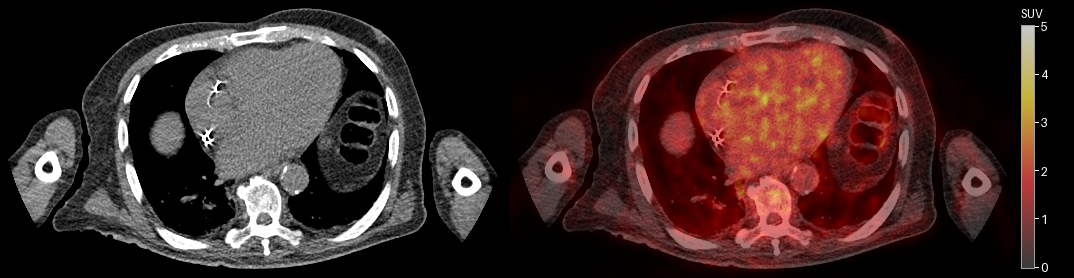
FDG PET/CT, axial slice; CT on the left, PET fused with CT on the right.
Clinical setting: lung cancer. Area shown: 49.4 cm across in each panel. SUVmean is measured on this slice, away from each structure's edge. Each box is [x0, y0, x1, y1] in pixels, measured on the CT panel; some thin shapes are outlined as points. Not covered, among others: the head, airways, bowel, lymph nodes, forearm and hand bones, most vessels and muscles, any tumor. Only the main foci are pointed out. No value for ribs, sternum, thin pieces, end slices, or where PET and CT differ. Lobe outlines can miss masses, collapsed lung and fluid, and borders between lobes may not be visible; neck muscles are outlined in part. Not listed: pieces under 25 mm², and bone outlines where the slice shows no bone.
Lower chest and upper abdomen.
[{"structure": "liver", "location": "[156, 118, 178, 149]"}, {"structure": "left lower lobe", "location": "[288, 142, 386, 229]", "uptake": "SUVmean about 1.0"}, {"structure": "right lower lobe", "location": "[137, 141, 233, 237]", "uptake": "SUVmean about 0.9"}, {"structure": "right middle lobe", "location": "[128, 52, 218, 174]", "uptake": "SUVmean about 0.6"}, {"structure": "left upper lobe", "location": "[337, 50, 381, 106]", "uptake": "SUVmean about 0.8"}, {"structure": "stomach", "location": "[323, 139, 329, 148]"}, {"structure": "myocardium", "location": "outline 303,46 329,49 338,58 341,78 332,111 321,131 307,145 291,149 288,144 310,129 322,108 331,78 327,58 318,52 299,55 279,75 266,97 253,103 248,101 277,62", "uptake": "SUVmean about 1.9"}, {"structure": "left atrium", "location": "[219, 122, 284, 172]", "uptake": "SUVmean about 1.9"}, {"structure": "right atrium", "location": "[185, 86, 233, 141]", "uptake": "SUVmean about 1.9"}, {"structure": "left ventricle", "location": "[248, 53, 330, 145]", "uptake": "SUVmean about 2.1"}, {"structure": "right ventricle", "location": "[213, 49, 295, 106]", "uptake": "SUVmean about 1.9"}, {"structure": "aorta", "location": "[280, 164, 309, 194]", "uptake": "SUVmean about 1.5"}, {"structure": "left deep back muscles", "location": "[271, 238, 309, 255]", "uptake": "SUVmean about 0.8"}, {"structure": "right deep back muscles", "location": "[222, 238, 261, 255]", "uptake": "SUVmean about 0.8"}, {"structure": "left humerus", "location": "[452, 168, 480, 195]", "uptake": "SUVmean about 0.5"}, {"structure": "right humerus", "location": "[35, 151, 60, 182]", "uptake": "SUVmean about 0.7"}, {"structure": "sternum", "location": "[231, 28, 264, 45]"}, {"structure": "vertebrae (parts of two levels)", "location": "[231, 178, 299, 246] and [262, 239, 269, 254]", "uptake": "SUVmean about 1.9"}, {"structure": "right ribs", "location": "[156, 46, 179, 63] and [125, 76, 138, 103] and [119, 121, 127, 151] and [126, 166, 141, 202] and [159, 230, 209, 248] and [225, 230, 236, 242]"}, {"structure": "left ribs", "location": "[322, 36, 335, 45] and [354, 50, 376, 72] and [387, 89, 396, 117] and [388, 130, 398, 166] and outline 385,187 389,189 383,208 366,229 355,237 328,240 347,232 358,223 373,208"}]